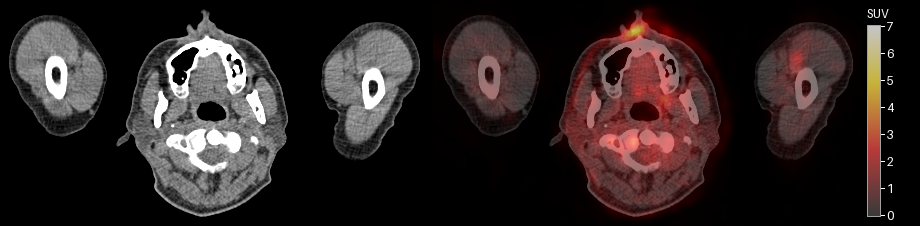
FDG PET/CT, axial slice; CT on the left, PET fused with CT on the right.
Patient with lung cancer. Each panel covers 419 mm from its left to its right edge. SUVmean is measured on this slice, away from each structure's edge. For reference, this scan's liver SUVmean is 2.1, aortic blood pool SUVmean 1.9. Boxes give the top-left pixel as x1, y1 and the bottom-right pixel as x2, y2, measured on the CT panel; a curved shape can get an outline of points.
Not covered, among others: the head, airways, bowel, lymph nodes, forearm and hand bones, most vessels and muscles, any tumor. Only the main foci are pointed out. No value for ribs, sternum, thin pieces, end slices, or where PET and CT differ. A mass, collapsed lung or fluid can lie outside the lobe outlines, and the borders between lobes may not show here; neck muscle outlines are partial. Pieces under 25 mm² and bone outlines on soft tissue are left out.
Level of the upper cervical spine.
| Structure | Location | Uptake |
|---|---|---|
| left humerus | x1=362 y1=67 x2=384 y2=109 | SUVmean about 0.7 |
| right humerus | x1=45 y1=55 x2=66 y2=99 | SUVmean about 0.7 |
| cervical vertebrae (parts of two levels) | outline 198,129 203,129 203,147 194,156 212,168 223,163 225,167 212,173 201,170 193,164 186,151 166,144 172,135 186,137 and x1=207 y1=131 x2=222 y2=144 and x1=227 y1=132 x2=240 y2=151 and x1=252 y1=137 x2=257 y2=144 | SUVmean about 2.1 |
Focal uptake at the level of the upper neck, over 4 cm in front of the spine, near the midline, at x1=190 y1=23 x2=212 y2=37: peak SUV 5.6 in this picture. Focal uptake at the level of the upper neck, left of the midline, in front of the spine, at x1=228 y1=97 x2=233 y2=102: peak SUV 3.1 in this picture.